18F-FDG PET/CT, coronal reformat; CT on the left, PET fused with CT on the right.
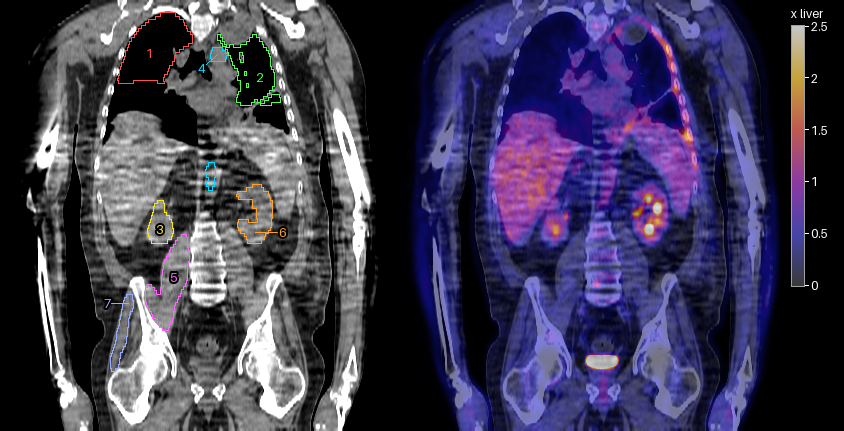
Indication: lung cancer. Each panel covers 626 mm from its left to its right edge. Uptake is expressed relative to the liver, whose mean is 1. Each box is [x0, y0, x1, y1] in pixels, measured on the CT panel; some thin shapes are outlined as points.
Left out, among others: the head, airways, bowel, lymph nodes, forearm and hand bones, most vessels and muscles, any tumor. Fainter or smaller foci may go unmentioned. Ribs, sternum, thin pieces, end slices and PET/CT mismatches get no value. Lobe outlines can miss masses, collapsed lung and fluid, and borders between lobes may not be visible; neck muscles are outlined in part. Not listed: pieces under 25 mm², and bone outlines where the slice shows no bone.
The plane lies in the middle of the trunk.
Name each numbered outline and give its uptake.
1: right upper lobe, mean uptake 0.3 times the liver's
2: left upper lobe, mean uptake 0.3 times the liver's
3: right kidney, mean uptake 1.1 times the liver's
4: aorta, mean uptake 0.7 times the liver's
5: right iliopsoas, mean uptake 0.3 times the liver's
6: left kidney, mean uptake 1.6 times the liver's
7: right gluteus medius, mean uptake 0.3 times the liver's
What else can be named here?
Right adrenal gland: [178, 166, 184, 174]
Urinary bladder: [190, 359, 221, 374]; peak above 2.5 times the liver's mean, the top of the scale
Liver: [99, 112, 184, 246]; here 1.1 times the whole liver's mean
Left lower lobe: [253, 103, 288, 133]; mean uptake 0.3 times the liver's
Right lower lobe: [104, 94, 197, 143]; mean uptake 0.5 times the liver's
Right middle lobe: [114, 81, 169, 96]; mean uptake 0.3 times the liver's
Spleen: [241, 125, 297, 214]; mean uptake 0.8 times the liver's
Stomach: [231, 134, 242, 146]
Left atrium: [189, 87, 221, 111]; mean uptake 0.7 times the liver's
Pulmonary artery: [215, 69, 233, 80] and [169, 78, 193, 90]; mean uptake 0.8 times the liver's
Right deep back muscles: [184, 0, 191, 2]
Left gluteus medius: [277, 284, 299, 361]; mean uptake 0.2 times the liver's
Left gluteus minimus: [271, 312, 290, 364]; mean uptake 0.3 times the liver's
Right gluteus minimus: outline 133,309 138,309 141,330 136,349 133,350 123,368 120,368 131,339; mean uptake 0.4 times the liver's
Left iliopsoas: [222, 225, 266, 324]; mean uptake 0.3 times the liver's
Left ilium and acetabulum: outline 270,275 280,275 281,278 276,287 269,312 274,349 271,352 264,352 263,349 260,349 251,358 243,358 239,374 237,371 238,356 245,343 248,328 261,318 267,305 269,294 266,284; mean uptake 0.4 times the liver's
Left pubic bone: [212, 384, 224, 399]; mean uptake 0.4 times the liver's
Right ilium and acetabulum: outline 133,278 142,278 145,305 158,327 162,328 166,334 169,346 174,353 176,365 174,377 171,374 172,365 168,361 163,361 162,358 157,358 156,355 143,355 141,352 143,331 139,306 130,286 130,281; mean uptake 0.4 times the liver's
Right pubic bone: [192, 384, 203, 402]
Sacrum: [192, 294, 223, 305]; mean uptake 0.6 times the liver's
Left femur: [246, 350, 304, 418]; mean uptake 0.2 times the liver's
Right femur: [108, 353, 167, 424]; mean uptake 0.4 times the liver's
Left humerus: outline 335,109 339,109 341,115 344,116 350,131 351,140 357,153 358,165 369,197 369,208 365,212 363,221 354,221 352,214 356,203 335,130; mean uptake 0.3 times the liver's
Right humerus: [36, 125, 58, 168]; mean uptake 0.2 times the liver's
Left scapula: [271, 0, 315, 40]; mean uptake 0.3 times the liver's
Right scapula: outline 119,0 126,0 127,3 149,3 150,0 150,5 149,8 142,8 141,11 132,11 131,15 121,18 115,25 109,43 104,43 101,34 104,31 108,31 116,21; mean uptake 0.3 times the liver's
Vertebrae (parts of 7 levels): [210, 0, 217, 2] and [210, 0, 229, 11] and [188, 3, 198, 11] and [204, 16, 210, 18] and [192, 16, 211, 33] and [195, 34, 203, 40] and [192, 222, 217, 243] and [189, 247, 224, 264] and [191, 269, 225, 286]; mean uptake 0.7 times the liver's
Right ribs: outline 157,6 173,6 174,9 183,9 183,11 186,12 189,21 184,15 180,15 179,11 157,11 156,15 152,15 153,9 156,9 and [129, 28, 135, 36] and [119, 50, 123, 58] and [114, 69, 117, 74] and [108, 84, 113, 96] and [103, 106, 107, 115] and [100, 125, 104, 136] and [94, 156, 97, 171] and [98, 191, 100, 202]
Left ribs: [214, 19, 217, 24] and [257, 25, 265, 36] and [271, 47, 276, 55] and [276, 62, 280, 71] and [279, 78, 284, 90] and [284, 97, 289, 105] and [287, 109, 293, 121] and [293, 128, 297, 140] and [297, 153, 301, 161] and [299, 181, 301, 193]
Increased uptake in or close to the left kidney lies at [250, 225, 258, 233], [251, 197, 255, 202] and [258, 203, 266, 214]; highest among them: peak above 2.5 times the liver's mean, the top of the scale.
There is a focus of increased uptake in the chest, left of the midline, next to a left rib and the left lower lobe (peak uptake 2.0 times the liver's mean), at [287, 128, 292, 136]. Focal uptake in the chest, left of the midline, next to the left upper lobe and a left rib, at [264, 37, 275, 58]: peak uptake 1.8 times the liver's mean. A focus of increased uptake lies in the chest, left of the midline, next to a left rib and the left upper lobe, at [278, 84, 281, 93]; peak uptake 1.6 times the liver's mean.